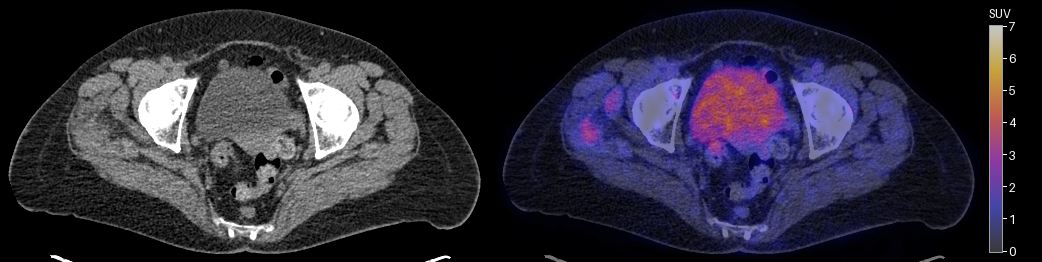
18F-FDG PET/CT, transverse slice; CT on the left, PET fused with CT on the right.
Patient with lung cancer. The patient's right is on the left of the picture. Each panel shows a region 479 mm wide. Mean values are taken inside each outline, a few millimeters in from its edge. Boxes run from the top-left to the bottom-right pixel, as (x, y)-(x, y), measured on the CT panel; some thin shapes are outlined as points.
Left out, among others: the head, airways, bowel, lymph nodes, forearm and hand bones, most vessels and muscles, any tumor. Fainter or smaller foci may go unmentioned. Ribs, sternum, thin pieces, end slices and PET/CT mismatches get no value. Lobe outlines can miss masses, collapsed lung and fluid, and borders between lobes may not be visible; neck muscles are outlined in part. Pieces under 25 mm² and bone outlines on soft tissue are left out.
Pelvis.
Urinary bladder, (197, 68)-(287, 138), peak SUV 5.0 in this picture. Left femoral artery at (319, 62)-(329, 73). Right femoral artery: (161, 56)-(172, 65). Left external iliac or femoral vein: (309, 68)-(320, 79). Right external iliac or femoral vein at (172, 63)-(183, 75). Left gluteus maximus (279, 157)-(399, 230): SUVmean 0.7. Right gluteus maximus outline (99, 156) (134, 160) (185, 180) (205, 203) (215, 229) (199, 226) (155, 196) (102, 176) (93, 162): SUVmean 0.7. Left gluteus medius (358, 102)-(411, 162): SUVmean 0.9. Right gluteus medius (72, 96)-(134, 158): SUVmean 1.5. Left gluteus minimus outline (373, 96) (379, 97) (382, 103) (379, 119) (359, 144) (346, 150) (363, 122): SUVmean 0.8. The right gluteus minimus is at outline (118, 94) (123, 96) (129, 112) (145, 128) (151, 142) (142, 141) (130, 133) (113, 115) (112, 103), SUVmean 1.2. Left iliopsoas (323, 66)-(367, 87): SUVmean 0.8. Right iliopsoas (129, 60)-(172, 81): SUVmean 0.9. Left ilium and acetabulum (296, 79)-(359, 158): SUVmean 1.0. Right ilium and acetabulum, (139, 77)-(198, 152), SUVmean 0.9. Coccyx or lowest sacrum: outline (217, 217) (227, 222) (254, 227) (264, 223) (273, 224) (270, 225) (270, 230) (259, 229) (253, 238) (246, 232) (236, 230) (231, 236) (225, 223) (215, 221). Left femur: (324, 99)-(346, 121). The right femur is at (150, 95)-(169, 115).
Increased uptake in or close to the urinary bladder lies at (207, 96)-(222, 106), (231, 83)-(250, 98) and (231, 115)-(237, 130); brightest of these: peak SUV 4.8 in this picture.